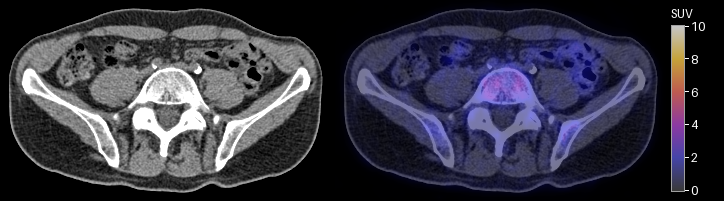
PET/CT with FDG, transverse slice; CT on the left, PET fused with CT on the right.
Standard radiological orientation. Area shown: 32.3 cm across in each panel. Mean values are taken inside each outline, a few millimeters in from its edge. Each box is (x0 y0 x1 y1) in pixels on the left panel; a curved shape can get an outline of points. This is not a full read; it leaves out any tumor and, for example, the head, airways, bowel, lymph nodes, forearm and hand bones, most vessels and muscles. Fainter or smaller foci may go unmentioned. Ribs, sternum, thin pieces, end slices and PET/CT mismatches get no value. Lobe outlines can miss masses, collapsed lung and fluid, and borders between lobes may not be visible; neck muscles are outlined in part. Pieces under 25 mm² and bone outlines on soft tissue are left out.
Pelvis.
| Structure | Location | Uptake |
|---|---|---|
| left iliac artery | (190 62 201 72) | - |
| right iliac artery | (151 58 161 68) | - |
| left iliac vein | (174 62 190 71) | - |
| right iliac vein | (140 67 150 75) | - |
| left deep back muscles | (171 136 213 175) | SUVmean about 0.6 |
| right deep back muscles | (120 130 158 174) | SUVmean about 0.7 |
| left gluteus medius | outline 296,95 299,96 298,106 287,120 249,148 237,148 243,133 | SUVmean about 0.5 |
| right gluteus medius | outline 34,96 47,99 78,116 92,132 93,145 39,108 34,103 | SUVmean about 0.8 |
| left psoas | (203 69 241 106) | SUVmean about 0.8 |
| left iliacus | outline 280,84 284,84 284,88 266,105 250,114 236,117 237,113 | - |
| right psoas | (91 67 139 103) | SUVmean about 0.8 |
| right iliacus | outline 51,87 73,93 86,104 89,104 92,109 74,105 57,95 | - |
| left ilium | outline 299,67 304,67 309,75 307,88 251,123 236,141 232,155 217,171 217,149 228,122 249,118 269,106 287,89 | SUVmean about 1.4 |
| right ilium | outline 28,67 46,89 106,122 118,150 118,166 108,163 99,151 93,130 79,115 56,101 25,91 22,78 | SUVmean about 1.2 |
| sacrum | (213 115 218 123) | - |
| vertebra | (130 69 209 111) and outline 147,112 152,112 156,126 163,132 178,126 183,113 187,112 201,124 201,129 177,132 167,142 166,155 162,155 159,136 150,129 136,128 137,122 | SUVmean about 2.5 |